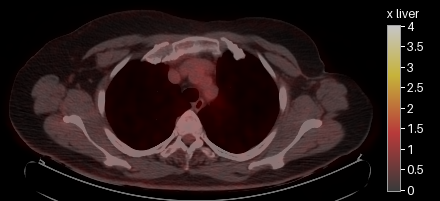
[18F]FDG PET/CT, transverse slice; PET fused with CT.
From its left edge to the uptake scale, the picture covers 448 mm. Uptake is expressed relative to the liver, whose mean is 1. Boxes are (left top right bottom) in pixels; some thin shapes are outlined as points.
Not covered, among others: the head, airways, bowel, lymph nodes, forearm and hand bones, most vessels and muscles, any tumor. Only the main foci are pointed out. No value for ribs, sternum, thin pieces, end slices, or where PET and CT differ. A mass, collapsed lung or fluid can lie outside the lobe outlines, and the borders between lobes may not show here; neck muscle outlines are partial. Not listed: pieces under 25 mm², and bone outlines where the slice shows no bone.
Thoracic level.
The left lower lobe is at (211 140 245 152). The left upper lobe is at (198 52 278 149), mean uptake 0.2 times the liver's. Right upper lobe (106 62 188 149): mean uptake 0.2 times the liver's. Left deep back muscles (192 152 214 167): mean uptake 0.3 times the liver's. Right deep back muscles (162 151 183 166): mean uptake 0.3 times the liver's. Left scapula: outline 312,117 318,118 321,124 307,130 287,151 282,166 274,167 265,162 249,167 252,161 274,155 286,147 302,123. Right scapula at outline 68,114 78,115 90,138 111,154 125,159 129,166 106,164 103,161 104,154 81,128 64,120 64,116. The sternum is at (171 36 219 56). The vertebrae (parts of two levels) are at (176 110 201 133) and (189 135 201 148) and (161 137 186 156) and (183 148 194 160) and (202 148 213 156). The right ribs are at (142 46 159 63) and (110 58 128 77) and (99 92 104 114) and outline 106,130 135,150 154,147 166,140 174,131 176,135 161,151 134,156 119,149 110,140. Left ribs at (234 46 244 57) and (259 55 275 78) and (279 89 285 110) and outline 202,133 215,146 232,154 251,150 271,133 274,134 258,153 238,160 214,151 202,138.